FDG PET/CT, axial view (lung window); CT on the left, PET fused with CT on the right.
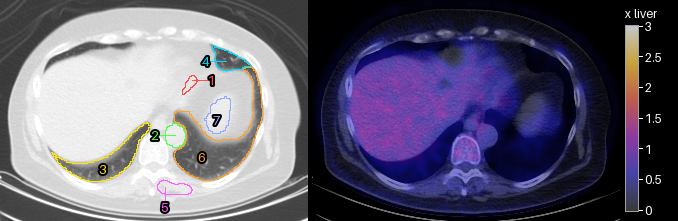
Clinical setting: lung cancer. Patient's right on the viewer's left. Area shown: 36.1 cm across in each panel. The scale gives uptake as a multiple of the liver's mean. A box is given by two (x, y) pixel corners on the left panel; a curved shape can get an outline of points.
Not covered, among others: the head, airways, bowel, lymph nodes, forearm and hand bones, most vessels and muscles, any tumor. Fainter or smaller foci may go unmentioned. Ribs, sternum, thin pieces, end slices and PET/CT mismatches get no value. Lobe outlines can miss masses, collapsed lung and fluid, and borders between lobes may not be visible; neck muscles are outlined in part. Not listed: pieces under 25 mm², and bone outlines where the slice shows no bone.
Level of the lung bases and upper abdomen.
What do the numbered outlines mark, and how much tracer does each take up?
1: heart muscle
2: aorta, about 0.7 x liver
3: lower lobe of the right lung, about 0.5 x liver
4: upper lobe of the left lung
5: left paraspinal muscles, about 0.4 x liver
6: lower lobe of the left lung, about 0.3 x liver
7: spleen
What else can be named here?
Liver: (38, 50)-(166, 159); mean uptake on this slice 0.9 times the whole liver's mean
Middle lobe of the right lung: outline (88, 41) (102, 44) (129, 41) (132, 46) (123, 49) (89, 49) (53, 62) (46, 69) (52, 57)
Right ventricle: (168, 59)-(184, 73)
IVC: (128, 109)-(150, 125); about 0.8 x liver
Right paraspinal muscles: (112, 179)-(149, 195); about 0.5 x liver
Vertebrae (parts of two levels): (139, 136)-(167, 164) and (131, 169)-(175, 182) and (150, 190)-(153, 194); about 0.8 x liver
Right ribs: (50, 44)-(67, 54) and (34, 78)-(38, 96) and (35, 117)-(42, 135) and (64, 173)-(98, 189)
Left ribs: (247, 54)-(260, 69) and (262, 88)-(267, 106) and (256, 125)-(263, 144) and (202, 172)-(237, 187)